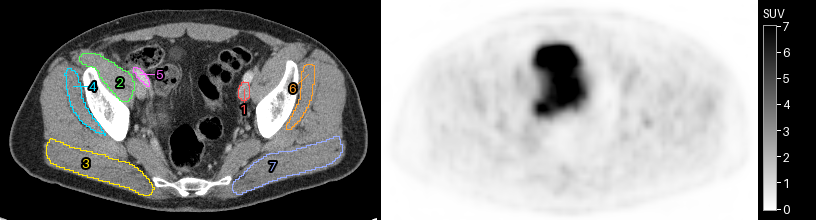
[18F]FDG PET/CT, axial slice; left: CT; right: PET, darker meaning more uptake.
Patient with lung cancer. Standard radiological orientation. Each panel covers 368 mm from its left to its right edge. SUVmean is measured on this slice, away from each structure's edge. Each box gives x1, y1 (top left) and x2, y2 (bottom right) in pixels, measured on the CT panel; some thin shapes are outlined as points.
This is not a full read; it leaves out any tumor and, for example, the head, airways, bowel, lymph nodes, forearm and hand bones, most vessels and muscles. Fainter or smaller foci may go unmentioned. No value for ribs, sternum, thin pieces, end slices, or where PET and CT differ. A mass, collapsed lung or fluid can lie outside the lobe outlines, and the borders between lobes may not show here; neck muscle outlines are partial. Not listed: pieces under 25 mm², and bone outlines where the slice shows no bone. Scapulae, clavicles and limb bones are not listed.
Pelvis.
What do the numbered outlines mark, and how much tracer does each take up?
1: left iliac vein
2: right iliopsoas, SUVmean 0.9
3: right gluteus maximus, SUVmean 0.6
4: right gluteus minimus, SUVmean 0.9
5: right iliac artery
6: left gluteus minimus, SUVmean 1.0
7: left gluteus maximus, SUVmean 0.7
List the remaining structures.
Left iliac artery: x1=243 y1=70 x2=252 y2=81
Right iliac vein: x1=136 y1=84 x2=146 y2=98
Left gluteus medius: x1=275 y1=62 x2=342 y2=146; SUVmean 1.1
Right gluteus medius: x1=42 y1=73 x2=92 y2=146; SUVmean 0.8
Left iliopsoas: x1=250 y1=45 x2=299 y2=98; SUVmean 0.8
Left hip bone: x1=256 y1=61 x2=297 y2=137; SUVmean 1.2
Right hip bone: x1=84 y1=67 x2=128 y2=140; SUVmean 1.2
Sacrum: x1=153 y1=176 x2=229 y2=195; SUVmean 1.0
There is increased uptake at x1=152 y1=43 x2=205 y2=116 (peak above SUV 7, the top of the scale).